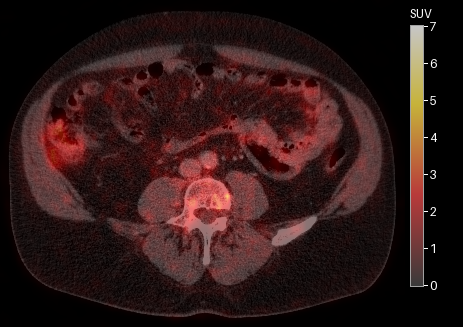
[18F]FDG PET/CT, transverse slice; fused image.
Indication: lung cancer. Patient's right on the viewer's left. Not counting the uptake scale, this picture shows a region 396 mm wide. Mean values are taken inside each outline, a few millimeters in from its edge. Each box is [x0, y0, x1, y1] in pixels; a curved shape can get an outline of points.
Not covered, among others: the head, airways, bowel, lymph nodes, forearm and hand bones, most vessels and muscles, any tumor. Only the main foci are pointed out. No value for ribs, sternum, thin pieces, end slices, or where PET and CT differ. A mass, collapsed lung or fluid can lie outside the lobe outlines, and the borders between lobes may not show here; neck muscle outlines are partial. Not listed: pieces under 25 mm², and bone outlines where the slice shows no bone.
Lower abdomen, at the iliac crests.
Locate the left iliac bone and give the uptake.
Outline 311,216 316,216 316,220 309,229 287,243 278,246 271,243 271,239 279,230 299,224; mean SUV 1.0.
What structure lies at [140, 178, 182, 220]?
Right psoas muscle, mean SUV 1.0.
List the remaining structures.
Aorta: [202, 153, 215, 166]
IVC: [179, 159, 201, 177]; mean SUV 1.6
Right paraspinal muscles: [145, 230, 201, 280]; mean SUV 0.7
Left paraspinal muscles: [214, 233, 269, 281]; mean SUV 0.8
Left psoas muscle: [228, 173, 266, 217]; mean SUV 1.1
Vertebra: outline 205,178 221,182 230,201 229,207 200,206 192,210 192,214 205,225 219,218 226,221 222,231 217,229 210,236 206,264 203,263 205,239 199,228 179,226 170,221 183,211 188,187 197,179; mean SUV 2.3